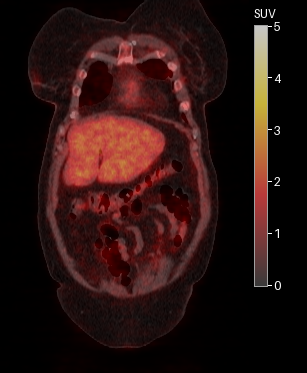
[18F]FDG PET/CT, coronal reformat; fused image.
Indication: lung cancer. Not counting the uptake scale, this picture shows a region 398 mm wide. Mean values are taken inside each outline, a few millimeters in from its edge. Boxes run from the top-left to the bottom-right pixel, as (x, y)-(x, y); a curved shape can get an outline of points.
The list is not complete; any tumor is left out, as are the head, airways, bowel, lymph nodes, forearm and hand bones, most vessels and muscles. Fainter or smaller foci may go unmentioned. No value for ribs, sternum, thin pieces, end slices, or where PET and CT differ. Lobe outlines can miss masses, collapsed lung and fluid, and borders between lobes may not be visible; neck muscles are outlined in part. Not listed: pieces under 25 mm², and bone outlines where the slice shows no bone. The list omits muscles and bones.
The plane lies in the front part of the trunk.
[{"structure": "liver", "location": "(62, 116)-(164, 185)", "uptake": "SUVmean 2.0"}, {"structure": "right middle lobe", "location": "(79, 73)-(110, 104)", "uptake": "SUVmean 0.4"}, {"structure": "left upper lobe", "location": "(138, 60)-(170, 78)"}, {"structure": "right upper lobe", "location": "(89, 64)-(105, 74)"}, {"structure": "right ventricle", "location": "(121, 81)-(142, 102)"}]